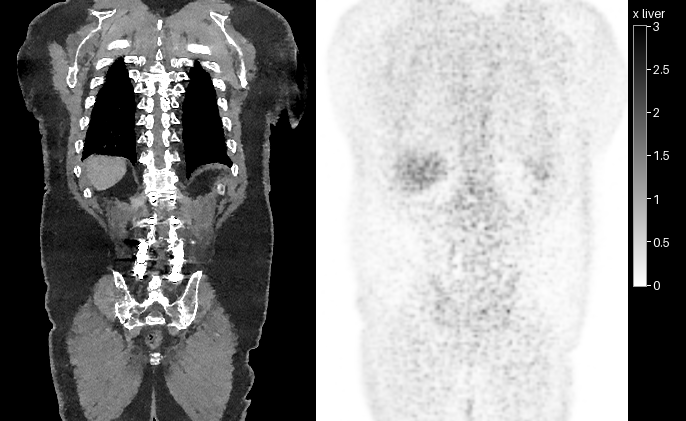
PET/CT with FDG, coronal slice; left: CT; right: PET, darker meaning more uptake.
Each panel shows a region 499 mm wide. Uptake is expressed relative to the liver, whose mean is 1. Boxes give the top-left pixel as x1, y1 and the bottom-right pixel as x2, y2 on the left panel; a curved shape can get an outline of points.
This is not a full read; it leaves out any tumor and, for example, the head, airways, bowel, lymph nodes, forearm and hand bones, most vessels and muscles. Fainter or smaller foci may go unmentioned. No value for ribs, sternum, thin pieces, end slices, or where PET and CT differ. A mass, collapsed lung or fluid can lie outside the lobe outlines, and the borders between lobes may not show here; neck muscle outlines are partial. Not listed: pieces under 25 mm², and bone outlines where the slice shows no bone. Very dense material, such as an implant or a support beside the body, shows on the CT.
The plane lies in the back part of the trunk.
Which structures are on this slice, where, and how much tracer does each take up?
Liver x1=83 y1=154 x2=125 y2=189: mean uptake on this slice 1.1 times the whole liver's mean. Left lower lobe, x1=182 y1=59 x2=231 y2=176, mean uptake 0.3 times the liver's. Right lower lobe x1=82 y1=69 x2=135 y2=163: mean uptake 0.3 times the liver's. Right upper lobe at x1=107 y1=56 x2=125 y2=73. Left deep back muscles, x1=162 y1=21 x2=182 y2=61 and x1=188 y1=230 x2=203 y2=263, mean uptake 0.4 times the liver's. Right deep back muscles x1=135 y1=19 x2=156 y2=65 and x1=133 y1=282 x2=145 y2=296 and x1=124 y1=254 x2=128 y2=263: mean uptake 0.4 times the liver's. Left gluteus maximus x1=168 y1=306 x2=234 y2=420: mean uptake 0.3 times the liver's. The right gluteus maximus is at x1=69 y1=305 x2=140 y2=420, mean uptake 0.3 times the liver's. Left gluteus medius x1=200 y1=277 x2=217 y2=308: mean uptake 0.2 times the liver's. The right gluteus medius is at x1=93 y1=274 x2=114 y2=311, mean uptake 0.3 times the liver's. Left psoas: x1=180 y1=196 x2=190 y2=219. Right psoas, x1=133 y1=192 x2=145 y2=218, mean uptake 0.7 times the liver's. Left ilium, x1=180 y1=270 x2=201 y2=325, mean uptake 0.5 times the liver's. Right ilium, x1=112 y1=270 x2=132 y2=320, mean uptake 0.6 times the liver's. Sacrum and coccyx, x1=124 y1=291 x2=185 y2=328 and x1=151 y1=354 x2=158 y2=364, mean uptake 0.5 times the liver's. The left scapula is at outline 210,11 225,15 223,28 242,51 246,80 244,86 241,84 239,76 243,64 241,63 238,49 234,44 229,43 224,30 211,15. Right scapula outline 93,10 114,10 111,14 102,17 98,28 90,32 90,35 79,45 77,50 81,40 98,24 98,17 91,11 and x1=66 y1=52 x2=77 y2=85: mean uptake 0.5 times the liver's. Vertebrae (parts of 15 levels) x1=157 y1=19 x2=160 y2=28 and x1=158 y1=36 x2=160 y2=43 and x1=155 y1=49 x2=162 y2=58 and x1=138 y1=55 x2=145 y2=64 and x1=170 y1=57 x2=176 y2=65 and x1=149 y1=61 x2=165 y2=73 and x1=138 y1=71 x2=176 y2=86 and x1=143 y1=85 x2=153 y2=94 and x1=158 y1=85 x2=172 y2=95 and x1=161 y1=96 x2=168 y2=110 and x1=146 y1=97 x2=151 y2=110 and x1=161 y1=112 x2=168 y2=126 and x1=146 y1=115 x2=151 y2=128 and x1=163 y1=130 x2=168 y2=144 and x1=146 y1=131 x2=151 y2=145 and x1=147 y1=150 x2=170 y2=170 and x1=143 y1=171 x2=174 y2=191 and x1=147 y1=190 x2=176 y2=208 and x1=152 y1=212 x2=155 y2=219 and x1=168 y1=220 x2=181 y2=239 and x1=147 y1=229 x2=151 y2=239 and x1=168 y1=229 x2=176 y2=249 and x1=175 y1=239 x2=183 y2=249 and x1=189 y1=239 x2=193 y2=241 and x1=149 y1=276 x2=160 y2=288: mean uptake 0.5 times the liver's. Right ribs: x1=107 y1=40 x2=128 y2=48 and x1=125 y1=55 x2=137 y2=63 and x1=96 y1=59 x2=111 y2=68 and x1=129 y1=70 x2=139 y2=79 and x1=90 y1=77 x2=101 y2=88 and x1=134 y1=84 x2=142 y2=93 and x1=85 y1=96 x2=93 y2=109 and x1=138 y1=97 x2=144 y2=109 and x1=138 y1=115 x2=144 y2=124 and x1=80 y1=117 x2=87 y2=128 and x1=138 y1=134 x2=145 y2=141 and x1=75 y1=140 x2=81 y2=151 and x1=140 y1=152 x2=145 y2=164 and x1=73 y1=166 x2=79 y2=176 and x1=83 y1=189 x2=89 y2=196. Left ribs at x1=188 y1=44 x2=209 y2=54 and x1=178 y1=59 x2=191 y2=66 and x1=204 y1=61 x2=218 y2=71 and x1=177 y1=71 x2=187 y2=80 and x1=214 y1=79 x2=224 y2=89 and x1=173 y1=82 x2=182 y2=94 and x1=171 y1=97 x2=177 y2=108 and x1=218 y1=99 x2=227 y2=109 and x1=171 y1=112 x2=177 y2=123 and x1=223 y1=117 x2=231 y2=130 and x1=171 y1=134 x2=178 y2=140 and x1=228 y1=140 x2=235 y2=153 and x1=172 y1=154 x2=178 y2=160 and x1=232 y1=165 x2=237 y2=175 and x1=218 y1=185 x2=224 y2=194.